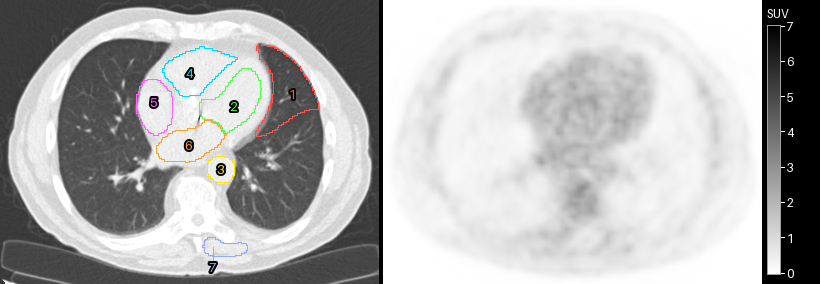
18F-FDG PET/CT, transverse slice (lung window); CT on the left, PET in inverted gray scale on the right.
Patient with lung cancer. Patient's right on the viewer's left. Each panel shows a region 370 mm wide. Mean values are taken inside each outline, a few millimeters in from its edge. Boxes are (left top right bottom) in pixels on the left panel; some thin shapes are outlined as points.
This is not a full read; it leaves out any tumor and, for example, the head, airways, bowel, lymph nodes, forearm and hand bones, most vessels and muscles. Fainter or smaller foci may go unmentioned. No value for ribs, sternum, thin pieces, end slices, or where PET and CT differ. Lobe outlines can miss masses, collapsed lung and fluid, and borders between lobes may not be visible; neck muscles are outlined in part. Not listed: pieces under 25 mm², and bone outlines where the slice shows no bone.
Thoracic level.
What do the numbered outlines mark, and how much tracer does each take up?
1: left upper lobe, SUVmean 0.3
2: left ventricle, SUVmean 1.8
3: aorta, SUVmean 1.6
4: right ventricle, SUVmean 1.7
5: right atrium, SUVmean 1.7
6: left atrium, SUVmean 1.8
7: left deep back muscles, SUVmean 1.0
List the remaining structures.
Left lower lobe: (225 110 323 230); SUVmean 0.4
Right lower lobe: (59 140 181 235); SUVmean 0.5
Right middle lobe: (56 39 169 165); SUVmean 0.3
Myocardium: outline 245,57 260,60 269,71 271,101 251,132 232,139 227,134 250,118 261,98 261,80 256,71 251,67 241,67 217,96 201,98 201,94 228,65; SUVmean 1.6
Right deep back muscles: (148 239 192 259); SUVmean 1.1
Sternum: (177 24 209 38)
Vertebrae (parts of two levels): (165 177 232 242) and (195 237 200 250); SUVmean 2.1
Right ribs: (51 66 67 99) and (47 123 54 152) and (55 177 70 213) and outline 177,211 180,220 162,241 131,249 115,249 101,239 126,240 143,236 161,227
Left ribs: (312 74 324 105) and (325 122 334 145) and (322 160 332 190) and (216 210 222 220) and outline 305,219 308,219 304,226 291,238 284,241 264,241 268,237 289,230